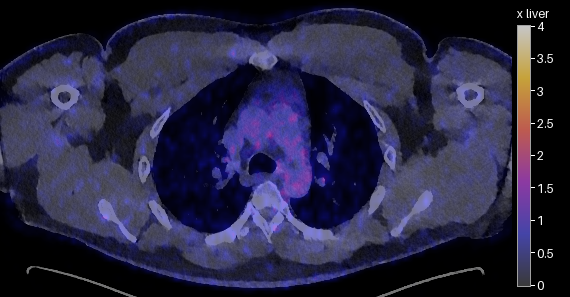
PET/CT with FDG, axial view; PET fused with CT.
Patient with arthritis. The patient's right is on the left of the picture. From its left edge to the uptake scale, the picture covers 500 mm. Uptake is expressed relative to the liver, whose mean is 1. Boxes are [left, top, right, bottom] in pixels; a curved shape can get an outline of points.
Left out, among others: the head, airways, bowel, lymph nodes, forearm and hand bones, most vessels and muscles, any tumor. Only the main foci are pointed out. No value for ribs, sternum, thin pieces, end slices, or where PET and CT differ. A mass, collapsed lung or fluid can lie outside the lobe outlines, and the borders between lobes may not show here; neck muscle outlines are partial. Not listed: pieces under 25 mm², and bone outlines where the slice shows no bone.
The slice passes through the chest.
On this slice:
Left lower lobe: [292, 200, 346, 228]
Right lower lobe: outline 244,203 243,208 231,225 212,233 202,231 234,214
Left upper lobe: [301, 73, 383, 219] and [312, 152, 317, 161]; mean uptake 0.3 times the liver's
Right upper lobe: [153, 66, 255, 231]; mean uptake 0.3 times the liver's
Aorta: [238, 108, 271, 142] and [284, 166, 311, 197]; mean uptake 1.0 times the liver's
Pulmonary artery: [272, 103, 305, 165]; mean uptake 0.9 times the liver's
Left deep back muscles: [274, 227, 310, 254]; mean uptake 0.3 times the liver's
Right deep back muscles: [229, 229, 265, 254]; mean uptake 0.4 times the liver's
Left humerus: [457, 82, 484, 107]; mean uptake 0.4 times the liver's
Right humerus: [50, 83, 77, 108]; mean uptake 0.3 times the liver's
Left scapula: outline 425,192 432,194 429,205 421,213 411,217 400,233 393,234 394,229 398,228 413,211 419,198
Right scapula: outline 101,200 109,203 120,224 134,237 134,240 127,239 114,222 107,220 101,214 98,207
Sternum: [249, 51, 275, 67]
Vertebrae (parts of two levels): [253, 182, 283, 207] and [253, 209, 264, 222] and [273, 212, 281, 220] and [262, 221, 278, 240] and [238, 226, 249, 237] and [290, 228, 298, 234]
Right ribs: [151, 107, 170, 136] and [138, 155, 148, 180] and [149, 200, 168, 226] and outline 249,203 252,211 233,239 204,243 204,237 230,227 243,214
Left ribs: [363, 100, 384, 129] and [385, 144, 394, 166] and [371, 186, 385, 211] and outline 285,203 298,221 312,229 331,230 334,234 333,239 305,237 283,213 282,206